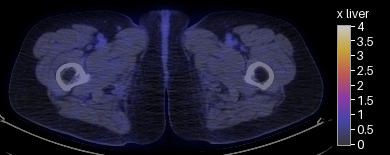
FDG PET/CT, transverse slice; PET fused with CT.
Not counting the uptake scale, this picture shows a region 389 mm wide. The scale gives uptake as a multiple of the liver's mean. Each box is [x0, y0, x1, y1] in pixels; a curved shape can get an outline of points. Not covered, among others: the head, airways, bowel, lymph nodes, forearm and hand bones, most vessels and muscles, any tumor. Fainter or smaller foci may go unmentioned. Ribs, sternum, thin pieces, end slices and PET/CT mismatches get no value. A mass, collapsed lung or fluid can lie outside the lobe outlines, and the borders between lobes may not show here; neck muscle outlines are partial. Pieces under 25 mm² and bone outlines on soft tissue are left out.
Level of the upper thighs, below the pelvic bones.
The left gluteus maximus is at [209, 96, 275, 127], mean uptake 0.2 times the liver's. The right gluteus maximus is at [56, 98, 127, 130], mean uptake 0.3 times the liver's. Left femur [244, 61, 273, 89]: mean uptake 0.2 times the liver's. The right femur is at [56, 62, 90, 90], mean uptake 0.3 times the liver's.